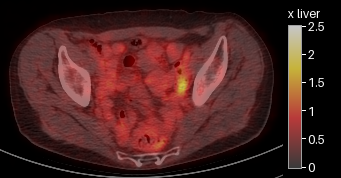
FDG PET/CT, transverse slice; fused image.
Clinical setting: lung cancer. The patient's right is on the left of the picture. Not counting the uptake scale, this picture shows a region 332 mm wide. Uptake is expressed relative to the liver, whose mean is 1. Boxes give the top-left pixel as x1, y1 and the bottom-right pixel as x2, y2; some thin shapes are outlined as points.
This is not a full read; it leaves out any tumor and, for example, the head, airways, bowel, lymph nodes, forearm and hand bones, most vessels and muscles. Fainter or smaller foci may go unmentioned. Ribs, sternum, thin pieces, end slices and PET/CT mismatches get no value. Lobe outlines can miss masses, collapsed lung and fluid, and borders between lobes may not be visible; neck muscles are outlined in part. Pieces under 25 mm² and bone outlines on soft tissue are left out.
Pelvic level.
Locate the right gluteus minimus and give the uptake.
Outline 46,42 52,48 52,72 68,100 53,91 39,68 39,56; mean uptake 0.3 times the liver's.
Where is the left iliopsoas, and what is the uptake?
Outline 218,26 222,28 222,32 212,50 196,70 190,70 187,57; mean uptake 0.4 times the liver's.
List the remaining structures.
Right gluteus maximus: outline 31,100 70,118 96,135 112,150 114,157 49,134 32,108; mean uptake 0.3 times the liver's
Sacrum: outline 175,147 178,147 179,148 178,153 177,154 171,154 170,155 168,155 164,158 164,155 160,153 158,156 158,159 162,161 158,164 157,164 155,162 155,160 154,159 149,159 143,162 138,166 131,159 129,158 123,158 122,159 120,159 118,158 117,156 117,152 121,152 122,153 124,153 126,154 129,158 130,158 132,156 136,156 137,155 140,155 141,154 149,154 150,153 164,153 165,152 167,152 172,148 174,148
Right external iliac vein: x1=94 y1=55 x2=102 y2=74
Left gluteus minimus: outline 234,35 238,36 239,40 240,63 228,82 215,92 228,69 230,40; mean uptake 0.2 times the liver's
Right gluteus medius: x1=20 y1=43 x2=54 y2=104; mean uptake 0.3 times the liver's
Left external iliac vein: x1=184 y1=61 x2=189 y2=75
Left gluteus medius: outline 241,34 247,36 256,47 260,61 258,79 246,94 213,110 213,103 245,62 239,39; mean uptake 0.3 times the liver's
Right ilium: x1=58 y1=46 x2=89 y2=106; mean uptake 0.5 times the liver's
Right external iliac artery: x1=87 y1=48 x2=94 y2=56
Right iliopsoas: outline 58,35 64,36 91,57 93,68 90,71 71,58 67,50 58,43; mean uptake 0.4 times the liver's
Left external iliac artery: x1=183 y1=51 x2=190 y2=60
Left ilium: x1=193 y1=36 x2=226 y2=105; mean uptake 0.5 times the liver's
Left gluteus maximus: outline 249,93 253,94 253,103 243,125 192,152 185,151 186,144 214,117; mean uptake 0.3 times the liver's